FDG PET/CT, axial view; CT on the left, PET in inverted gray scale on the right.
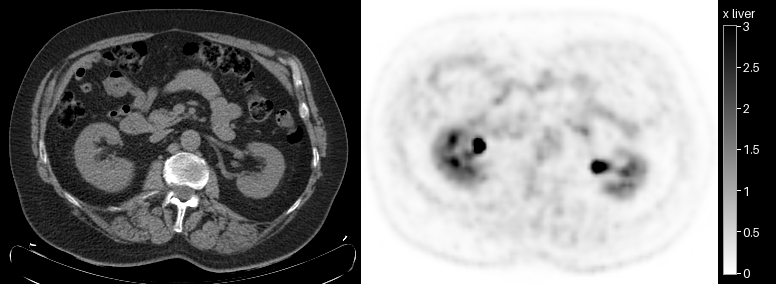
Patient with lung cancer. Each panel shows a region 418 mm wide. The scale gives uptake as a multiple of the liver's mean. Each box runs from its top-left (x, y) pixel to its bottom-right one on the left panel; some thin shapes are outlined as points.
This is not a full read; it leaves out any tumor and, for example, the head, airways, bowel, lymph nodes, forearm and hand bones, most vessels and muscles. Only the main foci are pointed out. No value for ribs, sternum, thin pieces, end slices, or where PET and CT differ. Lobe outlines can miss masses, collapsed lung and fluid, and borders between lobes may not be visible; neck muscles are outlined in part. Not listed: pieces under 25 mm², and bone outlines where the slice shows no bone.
Abdomen.
The left kidney is at (236, 142) to (285, 197), mean uptake 1.3 times the liver's. The right kidney is at (75, 123) to (132, 191), mean uptake 1.6 times the liver's. The pancreas is at (148, 109) to (180, 129), mean uptake 0.7 times the liver's. The aorta is at (181, 130) to (200, 150), mean uptake 0.9 times the liver's. Inferior vena cava: (150, 130) to (167, 142). The left deep back muscles are at (186, 210) to (253, 251), mean uptake 0.4 times the liver's. Right deep back muscles (113, 205) to (172, 241): mean uptake 0.4 times the liver's. Left psoas at (208, 176) to (216, 197). Right psoas, (146, 162) to (161, 189), mean uptake 0.3 times the liver's. The vertebrae (parts of two levels) are at (164, 153) to (203, 182) and (180, 173) to (207, 188) and (162, 192) to (172, 206) and outline (172, 198) (177, 199) (181, 203) (194, 200) (193, 206) (188, 205) (184, 209) (180, 224) (181, 229) (179, 231) (174, 228) (178, 217) (178, 208) (170, 201). The right ribs are at (40, 142) to (45, 161) and (65, 193) to (78, 206). Left ribs at (301, 107) to (308, 117) and (314, 149) to (318, 165) and (287, 200) to (299, 213).
On PET there is increased uptake at (230, 160) to (247, 173) and (261, 170) to (267, 175), in or next to the left kidney (brightest of these: peak above 3 times the liver's mean, the top of the scale). On PET there is increased uptake at (84, 156) to (112, 173), (86, 132) to (96, 149) and (104, 138) to (124, 157), in or next to the right kidney (highest among them: peak above 3 times the liver's mean, the top of the scale).